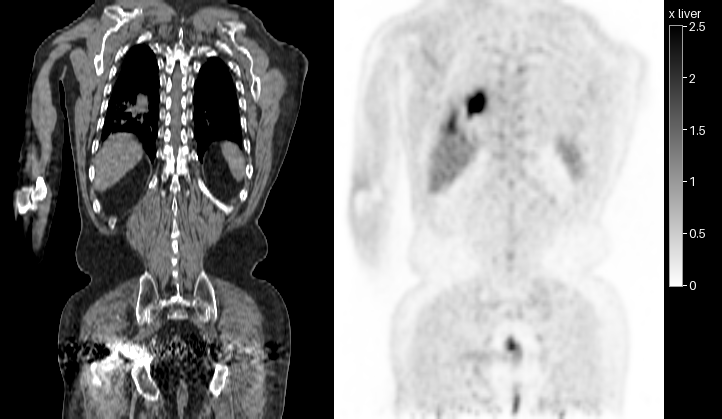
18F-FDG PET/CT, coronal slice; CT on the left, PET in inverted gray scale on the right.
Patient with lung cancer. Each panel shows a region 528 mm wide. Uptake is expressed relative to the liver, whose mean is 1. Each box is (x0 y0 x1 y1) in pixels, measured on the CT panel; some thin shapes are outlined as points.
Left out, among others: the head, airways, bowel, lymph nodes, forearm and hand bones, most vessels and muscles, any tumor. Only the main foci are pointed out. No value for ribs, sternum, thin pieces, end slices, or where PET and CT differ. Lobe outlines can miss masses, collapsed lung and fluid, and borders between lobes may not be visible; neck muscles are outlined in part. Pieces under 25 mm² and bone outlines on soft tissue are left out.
The plane lies in the back part of the trunk.
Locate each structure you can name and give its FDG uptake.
Outlined structures:
- Liver: (94 134 143 190); mean uptake on this slice 1.1 times the whole liver's mean
- Left lower lobe: (194 56 241 162); mean uptake 0.4 times the liver's
- Right lower lobe: outline 154,63 157,63 159,87 157,88 157,133 154,138 155,155 152,162 147,150 144,149 144,141 135,130 129,130 126,127 128,119 125,118 125,113 130,113 130,118 135,119 140,125 144,124 144,116 150,118 150,113 154,113 156,108 156,94 152,87 141,87 137,93 132,93 129,99 117,99 112,106 112,118 105,125 106,137 103,140 102,134 109,100 122,69 125,66 142,66 144,69 145,66 153,66; mean uptake 0.4 times the liver's
- Right upper lobe: (121 44 155 68); mean uptake 0.3 times the liver's
- Spleen: (221 141 245 180); mean uptake 0.9 times the liver's
- Left deep back muscles: (179 184 220 296) and (184 25 201 46); mean uptake 0.3 times the liver's
- Right deep back muscles: (129 194 173 296) and (158 19 176 46); mean uptake 0.3 times the liver's
- Left gluteus maximus: (213 278 262 418); mean uptake 0.3 times the liver's
- Right gluteus maximus: (82 281 129 343) and (91 394 123 418); mean uptake 0.4 times the liver's
- Left ilium: (194 272 216 318); mean uptake 0.5 times the liver's
- Left ischium: (210 363 227 396); mean uptake 0.4 times the liver's
- Right hip bone: (123 344 158 399); mean uptake 0.4 times the liver's
- Right ilium: (136 272 157 321); mean uptake 0.4 times the liver's
- Sacrum: outline 177,291 183,300 188,300 190,303 190,305 183,303 183,309 181,310 183,315 172,315 172,306 163,305 152,321 147,321 148,310 151,309 151,306 156,306 159,300 170,300 171,297 176,296 and (192 300 207 321); mean uptake 0.4 times the liver's
- Right femur: (90 363 100 387)
- Right humerus: (31 178 46 202); mean uptake 0.2 times the liver's
- Left scapula: outline 230,25 242,25 240,30 235,31 233,40 238,47 243,47 244,50 247,50 248,55 251,56 252,74 259,78 259,96 257,99 252,96 250,59 245,52 237,49 233,43 229,33
- Right scapula: outline 106,9 110,9 111,13 114,12 114,9 121,9 122,13 134,13 135,9 138,9 139,15 135,15 130,21 125,21 118,30 111,30 108,37 105,38 102,53 102,74 97,74 95,56 98,56 101,52 103,38 107,31 117,24 116,19 111,18; mean uptake 0.5 times the liver's
- Vertebrae (parts of 15 levels): (179 28 182 40) and (175 41 184 52) and (160 44 199 62) and (166 59 174 71) and (180 59 190 74) and (166 78 171 93) and (182 78 185 90) and (166 97 170 108) and (181 97 185 108) and (165 113 169 124) and (181 113 185 124) and (164 128 169 140) and (181 128 186 143) and (162 147 174 171) and (177 147 189 174) and (161 166 168 180) and (185 169 190 180) and (169 175 179 193) and (161 191 163 196) and (172 197 176 215) and (172 219 178 237) and (172 241 176 252) and (172 260 176 265) and (173 272 176 277); mean uptake 0.6 times the liver's
- Right ribs: (139 31 150 40) and (151 44 158 52) and (115 47 127 62) and (158 59 163 68) and (109 69 115 77) and (160 75 165 87) and (103 84 110 96) and (161 94 165 102) and (100 100 107 112) and (160 109 164 118) and (97 119 102 130) and (158 128 163 137) and (92 141 97 152) and (157 150 160 155) and (89 166 93 180) and (150 178 155 187) and (93 200 98 212)
- Left ribs: (216 41 230 52) and (200 47 213 55) and (230 63 239 74) and (193 63 199 71) and (188 75 193 87) and (236 81 243 93) and (187 91 191 102) and (239 100 245 108) and (187 109 191 118) and (241 119 245 130) and (188 128 192 137) and (244 141 249 152) and (191 150 197 158) and (246 166 252 177) and (199 181 209 193) and (241 191 246 199) and (216 200 231 215)
There is a focus of increased uptake in the right lung field, in or next to the right lower lobe (peak above 2.5 times the liver's mean, the top of the scale), at (132 91 152 118). A focus of increased uptake lies in the lower chest or upper abdomen, right of the midline, at (116 122 118 127); peak uptake 2.1 times the liver's mean. Focal uptake in the chest, right of the midline, next to the right lower lobe, at (117 113 121 118): peak uptake 1.8 times the liver's mean.